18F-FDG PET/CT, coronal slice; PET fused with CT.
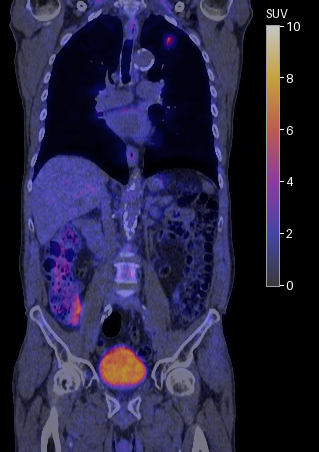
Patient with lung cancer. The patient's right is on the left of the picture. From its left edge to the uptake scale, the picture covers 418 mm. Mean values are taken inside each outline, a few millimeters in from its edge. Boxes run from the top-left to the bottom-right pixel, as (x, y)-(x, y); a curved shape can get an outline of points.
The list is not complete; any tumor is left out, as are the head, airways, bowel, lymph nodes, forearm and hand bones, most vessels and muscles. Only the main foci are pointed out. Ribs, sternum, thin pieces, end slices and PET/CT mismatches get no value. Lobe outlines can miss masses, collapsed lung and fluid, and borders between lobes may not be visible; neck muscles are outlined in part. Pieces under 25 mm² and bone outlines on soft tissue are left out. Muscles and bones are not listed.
The plane lies in the middle of the trunk.
Outlined structures:
Left adrenal: (145, 197)-(158, 217)
Right adrenal: (104, 188)-(108, 196)
Bladder: (99, 353)-(145, 387); SUV up to 7.9 here
Liver: (31, 156)-(108, 243); mean SUV 1.8
Lower lobe of the left lung: (143, 114)-(218, 185); mean SUV 0.3
Lower lobe of the right lung: (33, 120)-(127, 183); mean SUV 0.4
Middle lobe of the right lung: (45, 105)-(101, 125); mean SUV 0.5
Upper lobe of the left lung: (140, 15)-(211, 123); mean SUV 0.5
Upper lobe of the right lung: (48, 15)-(122, 112); mean SUV 0.5
Pancreas: (159, 195)-(171, 203)
Spleen: (200, 178)-(214, 192)
Stomach with its contents: (147, 176)-(162, 190); mean SUV 1.6
Left atrium: (109, 109)-(146, 136); mean SUV 1.5
Aorta: (123, 169)-(141, 230) and (135, 53)-(152, 67); mean SUV 1.6
Left iliac artery: (142, 308)-(147, 323)
Right iliac artery: outline (107, 306) (110, 308) (108, 316) (101, 321) (95, 333) (92, 330) (95, 329) (98, 317); mean SUV 1.1
Left iliac vein: (116, 296)-(141, 312) and (151, 338)-(155, 350); mean SUV 1.5
Right iliac vein: (104, 289)-(113, 305) and (90, 334)-(96, 352); mean SUV 1.3
IVC: (100, 191)-(115, 252); mean SUV 1.4
Pulmonary artery: (98, 90)-(131, 108) and (137, 83)-(155, 97); mean SUV 1.4
Focal uptake in the left lung field, in or next to the upper lobe of the left lung, at (164, 36)-(173, 46): SUV up to 5.2 here. A focus of increased uptake lies in the lower neck or upper chest, near the midline, at (128, 21)-(134, 29); SUV up to 3.2 here. A focus of increased uptake lies in the chest, right of the midline, next to the middle lobe of the right lung and the pulmonary artery, at (98, 111)-(101, 113); SUV up to 2.8 here.
There is increased uptake outside the named organs at (70, 296)-(81, 322) (SUV up to 6.5 here).